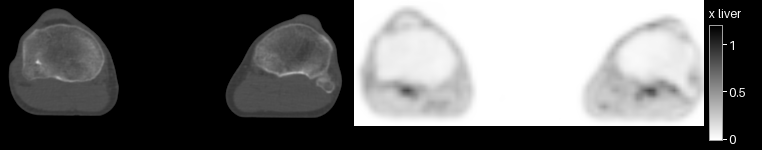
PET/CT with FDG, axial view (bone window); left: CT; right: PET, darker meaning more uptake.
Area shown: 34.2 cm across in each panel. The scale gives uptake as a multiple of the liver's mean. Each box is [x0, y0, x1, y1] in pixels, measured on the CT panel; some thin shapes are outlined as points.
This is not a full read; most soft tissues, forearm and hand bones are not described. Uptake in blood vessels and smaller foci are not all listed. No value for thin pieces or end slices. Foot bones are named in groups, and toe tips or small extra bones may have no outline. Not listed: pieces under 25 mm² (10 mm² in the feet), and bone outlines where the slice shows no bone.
Knee region.
| Structure | Location | Uptake |
|---|---|---|
| left fibula | [314, 74, 334, 92] | - |
| left tibia | [254, 23, 332, 80] | about 0.1 x liver |
| right tibia | [22, 24, 104, 82] | about 0.1 x liver |